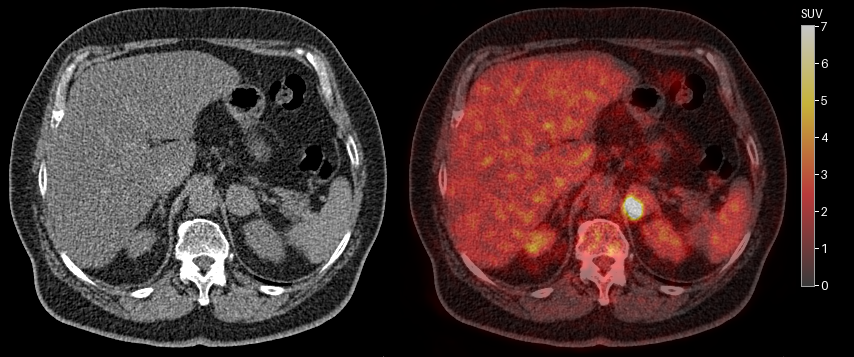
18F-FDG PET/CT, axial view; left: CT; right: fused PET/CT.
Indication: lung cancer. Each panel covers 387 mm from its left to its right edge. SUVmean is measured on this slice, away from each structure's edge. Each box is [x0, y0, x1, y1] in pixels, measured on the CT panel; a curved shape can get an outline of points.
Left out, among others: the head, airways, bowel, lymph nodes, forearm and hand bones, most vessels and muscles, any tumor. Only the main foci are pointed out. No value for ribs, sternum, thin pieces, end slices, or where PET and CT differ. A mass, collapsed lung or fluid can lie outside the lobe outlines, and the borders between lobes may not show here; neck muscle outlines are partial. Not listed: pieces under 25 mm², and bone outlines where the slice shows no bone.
Abdomen.
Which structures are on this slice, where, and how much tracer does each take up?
The right adrenal gland is at [153, 194, 167, 218]. Left kidney [243, 219, 284, 259]: SUVmean about 2.6. Right kidney [125, 228, 156, 258]: SUVmean about 3.4. The liver is at [48, 51, 239, 267], SUVmean about 2.3. Pancreas, [283, 191, 313, 221], SUVmean about 1.3. Spleen [287, 177, 352, 262]: SUVmean about 2.2. Stomach [223, 83, 269, 161]: SUVmean about 0.6. Aorta, [188, 185, 216, 215], SUVmean about 2.1. Inferior vena cava [154, 171, 181, 195]: SUVmean about 2.7. Portal and splenic vein at [271, 186, 289, 198] and [142, 142, 149, 152]. Left deep back muscles, [211, 282, 275, 318], SUVmean about 0.8. Right deep back muscles [125, 282, 195, 318]: SUVmean about 0.9. Vertebrae (parts of two levels), [176, 219, 229, 284] and [183, 271, 221, 304], SUVmean about 2.6. The right ribs are at [53, 117, 58, 126] and [40, 160, 45, 192] and [61, 251, 86, 280] and [131, 289, 151, 295]. Left ribs at [346, 136, 356, 163] and [325, 230, 350, 267] and [261, 286, 284, 293].
On PET there is increased uptake at [127, 244, 137, 250], in or next to the right kidney (peak SUV 4.5 in this picture).
There is also increased uptake at [223, 195, 242, 219] (peak over SUV 7, where the scale ends).